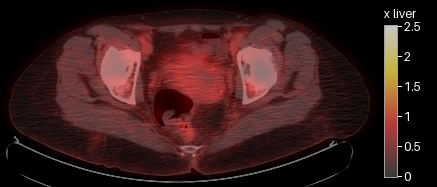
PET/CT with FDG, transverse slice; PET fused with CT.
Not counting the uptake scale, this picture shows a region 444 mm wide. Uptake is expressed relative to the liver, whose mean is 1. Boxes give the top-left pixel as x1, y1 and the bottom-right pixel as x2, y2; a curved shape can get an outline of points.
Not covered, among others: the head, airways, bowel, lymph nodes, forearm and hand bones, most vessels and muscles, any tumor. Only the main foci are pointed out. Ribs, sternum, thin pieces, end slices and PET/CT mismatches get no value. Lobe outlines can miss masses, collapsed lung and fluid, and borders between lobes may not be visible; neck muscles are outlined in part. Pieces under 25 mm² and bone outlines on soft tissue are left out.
The slice passes through the pelvis.
| Structure | Location | Uptake |
|---|---|---|
| left external iliac or femoral artery | x1=237 y1=34 x2=243 y2=40 | - |
| right external iliac or femoral artery | x1=139 y1=37 x2=144 y2=43 | - |
| left external iliac or femoral vein | x1=230 y1=38 x2=239 y2=52 | - |
| right external iliac or femoral vein | x1=142 y1=42 x2=152 y2=54 | - |
| left gluteus maximus | outline 311,89 317,91 317,98 302,117 254,134 229,147 220,148 215,145 216,140 226,130 246,115 296,98 | about 0.3 x liver |
| right gluteus maximus | outline 63,92 78,102 116,110 133,117 163,138 168,145 167,149 156,150 107,132 72,123 61,108 | about 0.3 x liver |
| left gluteus medius | x1=285 y1=49 x2=313 y2=97 | about 0.3 x liver |
| right gluteus medius | x1=58 y1=49 x2=89 y2=100 | about 0.3 x liver |
| left gluteus minimus | x1=275 y1=44 x2=296 y2=91 | about 0.3 x liver |
| right gluteus minimus | x1=82 y1=51 x2=107 y2=94 | about 0.4 x liver |
| left iliopsoas muscle | x1=243 y1=25 x2=277 y2=46 | about 0.3 x liver |
| right iliopsoas muscle | x1=99 y1=27 x2=137 y2=49 | about 0.4 x liver |
| left iliac bone and acetabulum | x1=238 y1=47 x2=276 y2=103 | about 0.5 x liver |
| right iliac bone and acetabulum | x1=101 y1=47 x2=139 y2=103 | about 0.6 x liver |
| coccyx or lowest sacrum | x1=181 y1=146 x2=199 y2=155 | - |
| left femur | x1=253 y1=60 x2=272 y2=75 | - |